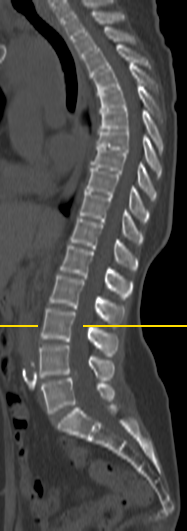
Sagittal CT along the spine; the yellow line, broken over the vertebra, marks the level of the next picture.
The line crosses the L3 vertebral body.
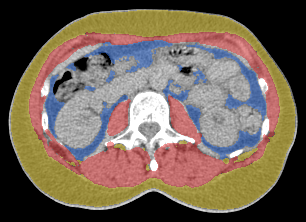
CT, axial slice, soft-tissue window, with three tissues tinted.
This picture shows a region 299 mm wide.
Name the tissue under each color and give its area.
Yellow: subcutaneous fat, 137 cm²
Blue: visceral fat, 43 cm²
Red: skeletal muscle, 106 cm²